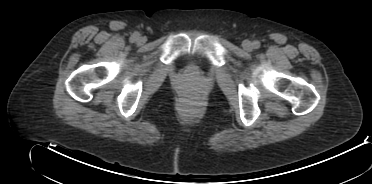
Axial CT, soft-tissue window.
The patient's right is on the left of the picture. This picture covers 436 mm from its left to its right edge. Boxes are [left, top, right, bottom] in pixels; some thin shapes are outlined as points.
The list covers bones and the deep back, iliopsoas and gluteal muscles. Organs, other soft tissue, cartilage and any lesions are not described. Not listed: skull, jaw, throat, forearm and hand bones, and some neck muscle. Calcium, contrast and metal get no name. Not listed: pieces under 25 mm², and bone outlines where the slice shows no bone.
Pelvic level.
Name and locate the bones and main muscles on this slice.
Left ischium at [238, 84, 259, 125]. Left pubic bone: [193, 35, 224, 66]. The right pubic bone is at [160, 33, 190, 63]. The right ischium is at [117, 81, 141, 117]. Left femur: [254, 65, 319, 114]. Right femur: [65, 61, 120, 101]. The left gluteus maximus is at [211, 118, 311, 152]. Right gluteus maximus: [55, 97, 158, 144]. Left iliopsoas at [266, 46, 291, 70]. Right iliopsoas at [101, 35, 125, 54].